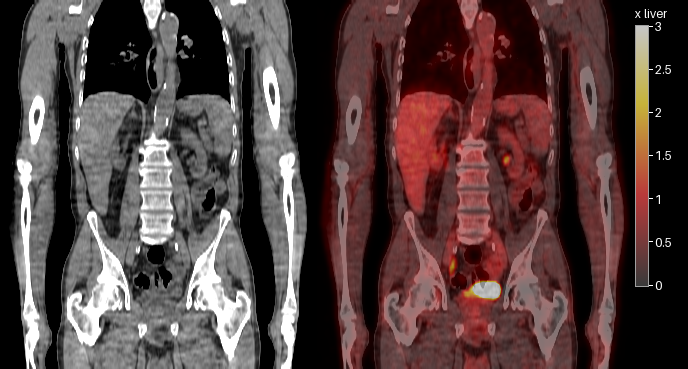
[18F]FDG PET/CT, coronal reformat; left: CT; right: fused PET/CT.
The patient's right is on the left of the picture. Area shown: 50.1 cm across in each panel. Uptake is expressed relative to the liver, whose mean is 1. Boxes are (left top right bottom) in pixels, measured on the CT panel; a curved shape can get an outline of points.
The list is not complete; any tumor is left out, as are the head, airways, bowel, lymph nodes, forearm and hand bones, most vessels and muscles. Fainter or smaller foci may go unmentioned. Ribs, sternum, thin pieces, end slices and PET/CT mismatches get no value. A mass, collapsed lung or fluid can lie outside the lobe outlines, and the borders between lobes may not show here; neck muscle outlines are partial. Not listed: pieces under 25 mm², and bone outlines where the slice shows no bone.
The plane lies in the middle of the trunk.
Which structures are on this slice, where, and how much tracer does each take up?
| Structure | Location | Uptake |
|---|---|---|
| right adrenal gland | (129 106 135 118) | - |
| urinary bladder | (142 288 181 299) | peak above 3 times the liver's mean, the top of the scale |
| left kidney | (180 128 206 177) | - |
| right kidney | (108 144 125 171) | - |
| liver | (79 94 134 212) | here 1.0 times the whole liver's mean |
| left lower lobe | (177 41 229 99) and (177 28 185 49) | mean uptake 0.3 times the liver's |
| right lower lobe | (83 19 150 102) | mean uptake 0.3 times the liver's |
| left upper lobe | (166 0 222 43) | mean uptake 0.2 times the liver's |
| right upper lobe | (88 0 142 52) | mean uptake 0.2 times the liver's |
| pancreas | (200 128 208 143) | - |
| spleen | (199 94 231 155) | mean uptake 0.7 times the liver's |
| stomach | (177 97 202 115) | mean uptake 0.8 times the liver's |
| aorta | (154 13 178 130) | mean uptake 0.7 times the liver's |
| left iliac vein | (175 231 189 268) | - |
| right iliac vein | (126 235 137 265) | - |
| pulmonary artery | (184 38 192 46) | - |
| left gluteus medius | (224 222 248 290) | mean uptake 0.3 times the liver's |
| right gluteus medius | (67 225 90 293) | mean uptake 0.4 times the liver's |
| left gluteus minimus | (215 241 232 290) | mean uptake 0.3 times the liver's |
| right gluteus minimus | (84 238 101 290) | mean uptake 0.4 times the liver's |
| left iliopsoas | outline 172,150 174,150 185,181 185,187 187,188 190,224 194,234 201,235 207,225 210,225 214,219 218,219 218,230 215,237 210,241 204,252 198,256 198,259 192,259 189,252 187,228 183,227 178,221 176,203 173,196 172,172 174,163 171,158 | mean uptake 0.3 times the liver's |
| right iliopsoas | outline 132,156 136,156 136,168 139,178 139,205 135,224 123,253 123,259 119,262 114,253 103,243 99,234 99,222 103,225 105,234 109,238 118,238 121,234 121,206 | mean uptake 0.3 times the liver's |
| left ilium and acetabulum | outline 222,210 226,210 229,213 229,218 215,247 213,260 213,271 220,280 215,280 214,284 207,284 202,290 193,290 191,305 189,309 186,309 189,285 195,263 205,250 211,246 212,241 218,234 | mean uptake 0.4 times the liver's |
| left inferior pubic (ischiopubic) ramus | (170 322 177 337) | - |
| right ilium and acetabulum | outline 91,210 95,213 97,230 102,243 115,256 123,272 128,291 129,309 126,309 124,305 123,293 117,293 111,287 101,287 97,280 99,275 102,274 103,263 97,238 87,218 | mean uptake 0.5 times the liver's |
| right inferior pubic (ischiopubic) ramus | (138 322 145 337) | - |
| sacrum | (143 238 164 243) | - |
| left femur | (197 281 250 359) | mean uptake 0.2 times the liver's |
| right femur | (67 285 120 346) | mean uptake 0.3 times the liver's |
| left humerus | (263 66 279 130) and (279 153 294 168) | mean uptake 0.1 times the liver's |
| right humerus | (29 94 44 146) and (15 159 31 174) | mean uptake 0.2 times the liver's |
| left scapula | (231 0 245 5) | - |
| right scapula | (69 0 82 12) | - |
| vertebrae (parts of 7 levels) | (143 0 160 12) and (146 9 158 24) and (145 134 166 143) and (140 147 171 165) and (139 169 171 187) and (141 191 172 209) and (140 213 172 234) | mean uptake 0.7 times the liver's |
| right ribs | (88 16 92 27) and (83 38 87 49) and (82 56 85 65) and (80 72 84 80) and (79 91 82 105) and (76 119 79 130) and (75 147 77 158) | - |
| left ribs | (215 6 221 18) and (223 31 227 43) and (227 56 231 65) and (229 72 233 83) and (230 97 234 112) and (233 125 235 137) and (232 150 236 162) | - |
Increased uptake in or close to the urinary bladder lies at (154 281 183 299); peak above 3 times the liver's mean, the top of the scale.